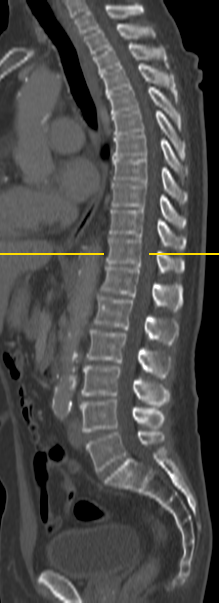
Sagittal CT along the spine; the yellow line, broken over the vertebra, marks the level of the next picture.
Level: T11.
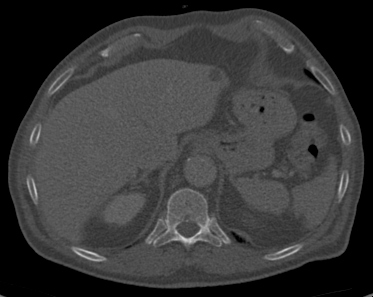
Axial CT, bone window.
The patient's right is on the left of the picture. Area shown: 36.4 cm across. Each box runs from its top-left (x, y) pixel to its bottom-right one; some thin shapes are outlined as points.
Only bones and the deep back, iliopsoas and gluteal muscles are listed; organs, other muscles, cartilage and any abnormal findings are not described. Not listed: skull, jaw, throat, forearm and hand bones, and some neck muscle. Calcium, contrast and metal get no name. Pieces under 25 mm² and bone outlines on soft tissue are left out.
Labeled structures:
T11 vertebra: (153, 189) to (220, 246)
Left 7th rib: (312, 66) to (334, 94)
Left 8th rib: (340, 124) to (349, 145)
Left 9th rib: (338, 172) to (348, 202)
Left 10th rib: (264, 244) to (302, 259)
Left 11th rib: (211, 219) to (230, 243)
Right 7th rib: (47, 69) to (72, 94)
Right 8th rib: (30, 124) to (40, 145)
Right 9th rib: (27, 177) to (37, 205)
Right 10th rib: (72, 247) to (106, 260)
Right 11th rib: (146, 219) to (163, 243)
Left deep back muscles: (193, 246) to (256, 271)
Right deep back muscles: (121, 246) to (183, 271)